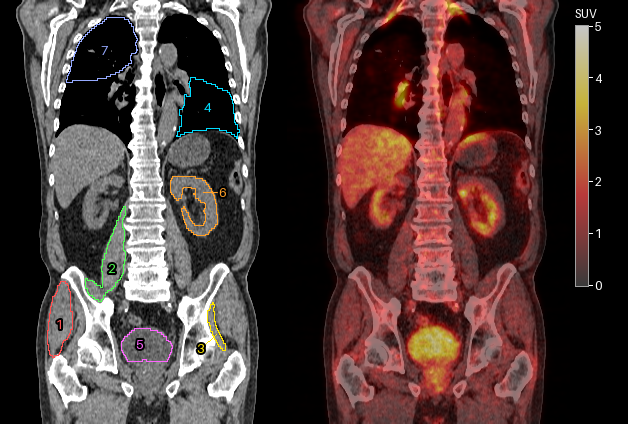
FDG PET/CT, coronal slice; left: CT; right: fused PET/CT.
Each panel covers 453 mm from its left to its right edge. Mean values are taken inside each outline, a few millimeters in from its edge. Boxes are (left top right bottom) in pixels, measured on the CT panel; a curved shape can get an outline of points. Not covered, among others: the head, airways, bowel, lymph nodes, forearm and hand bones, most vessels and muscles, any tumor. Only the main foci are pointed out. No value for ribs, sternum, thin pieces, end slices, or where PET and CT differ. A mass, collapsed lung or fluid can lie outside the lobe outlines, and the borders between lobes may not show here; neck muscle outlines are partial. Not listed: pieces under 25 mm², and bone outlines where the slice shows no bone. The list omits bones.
The plane lies in the middle of the trunk.
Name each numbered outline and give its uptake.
1: right gluteus medius, SUVmean 0.9
2: right iliopsoas, SUVmean 0.9
3: left gluteus minimus, SUVmean 0.9
4: left lower lobe, SUVmean 0.3
5: urinary bladder, peak SUV 4.7 in this picture
6: left kidney, SUVmean 1.7
7: right upper lobe, SUVmean 0.4
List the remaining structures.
Left adrenal gland: (168 169 174 175)
Right adrenal gland: (120 158 123 168)
Right kidney: (83 174 122 228); SUVmean 2.2
Liver: (52 126 123 207); SUVmean 2.2
Right lower lobe: (57 75 133 143); SUVmean 0.4
Left upper lobe: (158 15 228 91); SUVmean 0.2
Stomach: (168 133 209 166); SUVmean 1.1
Aorta: (157 99 176 145) and (160 43 176 67); SUVmean 1.6
Pulmonary artery: (175 69 188 83)
Left gluteus medius: (216 276 244 348); SUVmean 0.9
Right gluteus minimus: outline 73,296 79,300 84,310 84,331 70,352 60,354 69,344 76,327; SUVmean 0.9
Left psoas: (165 206 190 284); SUVmean 0.7
Left iliopsoas: (189 274 209 295); SUVmean 0.9
Increased uptake in or close to the urinary bladder lies at (137 334 153 352), (137 349 140 350) and (148 334 164 342); brightest of these: peak SUV 4.7 in this picture. Increased uptake in or close to the left kidney lies at (175 191 176 194); peak SUV 4.3 in this picture.
Focal uptake in the right lung field, in or next to the right lower lobe, at (109 83 119 104): peak SUV 3.8 in this picture. There is a focus of increased uptake in the lower neck, left of the midline, next to a left rib and the spine (peak SUV 3.4 in this picture), at (159 2 171 14). Focal uptake in the lower neck or upper chest, right of the midline, next to the right upper lobe, at (100 13 105 20): peak SUV 3.4 in this picture.